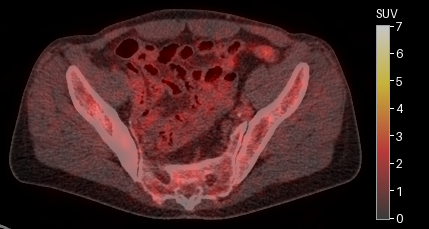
FDG PET/CT, axial view; PET fused with CT.
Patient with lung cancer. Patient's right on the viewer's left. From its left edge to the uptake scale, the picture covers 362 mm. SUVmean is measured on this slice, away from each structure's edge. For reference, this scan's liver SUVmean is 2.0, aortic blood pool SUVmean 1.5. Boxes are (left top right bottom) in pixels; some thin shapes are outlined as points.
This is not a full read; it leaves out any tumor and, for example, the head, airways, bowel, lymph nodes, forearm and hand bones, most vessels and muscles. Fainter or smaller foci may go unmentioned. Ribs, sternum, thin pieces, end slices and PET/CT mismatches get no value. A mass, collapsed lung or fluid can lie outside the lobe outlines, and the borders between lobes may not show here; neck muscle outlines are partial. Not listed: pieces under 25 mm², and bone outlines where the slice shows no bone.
The slice passes through the pelvis.
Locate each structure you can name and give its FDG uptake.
| Structure | Location | Uptake |
|---|---|---|
| left iliac artery | (240 93 247 104) | - |
| right iliac artery | (130 76 138 87) | - |
| left iliac vein | (239 105 252 118) | - |
| right iliac vein | (130 87 136 100) | - |
| left gluteus maximus | outline 324,145 329,147 330,157 323,166 273,181 247,197 234,197 254,171 271,159 290,155 302,148 | SUVmean 0.5 |
| right gluteus maximus | outline 39,141 69,145 101,156 136,182 147,201 46,163 34,149 | SUVmean 0.6 |
| left gluteus medius | outline 328,68 335,73 341,93 335,132 324,140 271,149 280,134 317,103 | SUVmean 0.7 |
| right gluteus medius | outline 40,70 44,70 47,76 50,100 56,112 87,134 98,147 36,137 31,127 30,104 34,78 | SUVmean 0.7 |
| left gluteus minimus | outline 317,62 327,68 318,98 301,117 280,126 304,100 310,86 311,68 | SUVmean 0.8 |
| right gluteus minimus | outline 54,62 61,67 70,103 92,125 95,133 71,120 57,106 51,86 50,68 | SUVmean 0.8 |
| left iliopsoas | (245 45 304 106) | SUVmean 0.8 |
| right iliopsoas | (68 50 127 104) | SUVmean 0.8 |
| left ilium | outline 300,62 307,64 303,98 276,125 249,172 237,183 236,158 248,124 257,111 279,95 | SUVmean 1.7 |
| right ilium | outline 71,65 78,68 82,77 115,110 127,128 136,150 135,175 123,167 119,156 74,106 66,81 66,71 | SUVmean 1.6 |
| sacrum | outline 239,125 246,129 236,150 235,183 226,195 215,200 200,198 192,209 187,209 175,198 165,198 157,203 137,180 140,156 153,177 167,185 171,178 162,167 165,164 189,165 218,158 228,149 230,136 | SUVmean 1.6 |